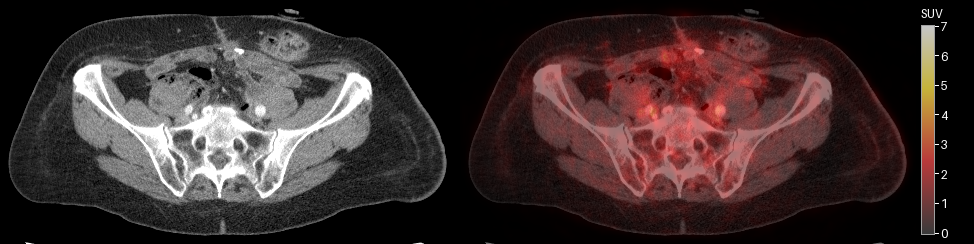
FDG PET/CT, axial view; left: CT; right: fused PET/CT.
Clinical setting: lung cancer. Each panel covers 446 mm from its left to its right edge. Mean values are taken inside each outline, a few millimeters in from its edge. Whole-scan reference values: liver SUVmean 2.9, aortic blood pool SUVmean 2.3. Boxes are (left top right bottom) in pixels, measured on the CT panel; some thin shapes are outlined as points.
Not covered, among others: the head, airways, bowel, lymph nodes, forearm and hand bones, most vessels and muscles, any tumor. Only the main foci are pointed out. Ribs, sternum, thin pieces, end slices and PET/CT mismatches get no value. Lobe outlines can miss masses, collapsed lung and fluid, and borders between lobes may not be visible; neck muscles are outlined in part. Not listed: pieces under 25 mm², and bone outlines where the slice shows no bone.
The slice passes through the pelvis.
The left iliac artery is at (255 105 265 115). Right iliac artery: (184 105 192 114). The left iliac vein is at (247 108 260 121). Right iliac vein: (177 113 188 123). Left deep back muscles (226 181 252 201): SUVmean about 0.9. The right deep back muscles are at (189 179 212 200), SUVmean about 0.9. Left gluteus maximus (281 162 337 195): SUVmean about 0.6. Right gluteus maximus, outline 100,155 140,168 165,188 168,197 155,197 104,171 95,161, SUVmean about 0.9. Left gluteus medius, (290 104 368 171), SUVmean about 0.8. The right gluteus medius is at (72 99 149 166), SUVmean about 0.9. Left iliopsoas, (260 82 342 127), SUVmean about 1.0. Right iliopsoas (106 82 183 124): SUVmean about 1.0. Left ilium outline 349,71 356,71 369,82 371,94 368,100 366,98 342,117 307,134 291,151 279,186 271,194 261,197 255,185 261,181 264,161 273,150 278,131 300,130 319,121 337,103: SUVmean about 1.2. The right ilium is at outline 89,64 100,64 100,75 109,100 129,121 140,127 159,127 162,124 177,177 185,184 182,195 173,194 163,183 149,151 131,130 75,90 73,78 76,71, SUVmean about 1.2. Sacrum, (166 107 276 194), SUVmean about 1.6.